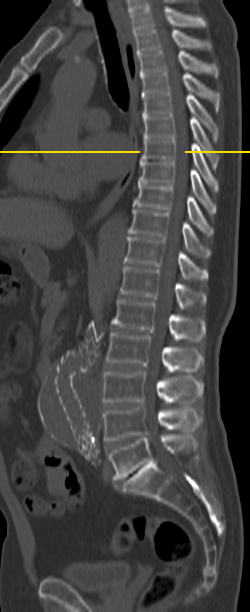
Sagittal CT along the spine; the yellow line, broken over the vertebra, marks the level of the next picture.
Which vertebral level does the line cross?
The line crosses the T7 vertebral body.
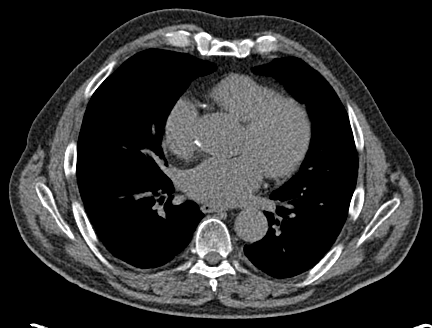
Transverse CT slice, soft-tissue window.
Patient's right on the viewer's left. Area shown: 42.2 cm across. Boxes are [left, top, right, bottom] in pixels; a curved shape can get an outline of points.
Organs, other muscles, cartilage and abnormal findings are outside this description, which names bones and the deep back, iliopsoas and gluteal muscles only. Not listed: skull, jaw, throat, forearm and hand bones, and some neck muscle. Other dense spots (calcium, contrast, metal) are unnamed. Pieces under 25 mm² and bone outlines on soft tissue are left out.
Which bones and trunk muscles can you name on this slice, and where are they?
Part of T6: [209, 278, 216, 290]. T7: [195, 220, 230, 257] and [189, 263, 234, 277]. Left rib 5 at [348, 106, 363, 149]. Left rib 6 at [348, 189, 363, 220]. The left rib 7 is at outline 336,247 340,247 340,252 326,271 306,285 296,285 303,283 311,270. The right rib 5 is at [85, 63, 113, 95]. The right rib 6 is at [65, 144, 75, 175]. Right rib 7 at outline 76,204 86,216 95,235 95,248 109,266 96,256 83,237 74,215. Sternum: [207, 40, 240, 56]. The left scapula is at outline 393,199 398,200 397,206 359,242 377,211. Right scapula at outline 38,184 44,185 49,190 56,210 72,237 60,227 40,200 36,190. Left paraspinal muscles: [219, 277, 263, 299]. Right paraspinal muscles: [159, 275, 209, 297].